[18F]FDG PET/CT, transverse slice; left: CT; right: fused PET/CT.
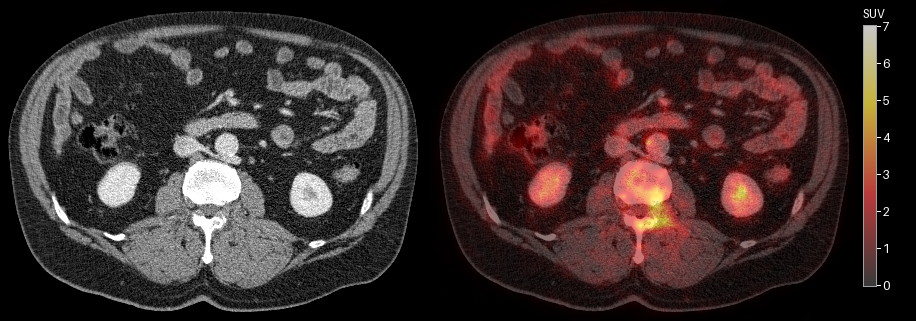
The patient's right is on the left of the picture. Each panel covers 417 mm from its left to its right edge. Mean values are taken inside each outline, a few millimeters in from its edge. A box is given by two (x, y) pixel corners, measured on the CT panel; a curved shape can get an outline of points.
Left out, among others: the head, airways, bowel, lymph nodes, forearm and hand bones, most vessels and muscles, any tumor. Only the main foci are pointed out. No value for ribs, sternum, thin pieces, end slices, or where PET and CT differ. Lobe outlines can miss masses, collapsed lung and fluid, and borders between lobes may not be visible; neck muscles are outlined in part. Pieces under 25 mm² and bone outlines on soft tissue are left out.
Abdominal level.
Structures:
- Left kidney: (290, 172)-(331, 216); mean SUV 2.8
- Right kidney: (98, 163)-(140, 207); mean SUV 2.7
- Liver: (53, 137)-(61, 153)
- Aorta: (215, 134)-(238, 156); mean SUV 1.9
- IVC: (173, 137)-(198, 156); mean SUV 1.5
- Left paraspinal muscles: (213, 228)-(288, 284); mean SUV 1.0
- Right paraspinal muscles: (127, 226)-(201, 279); mean SUV 0.8
- Left psoas muscle: (242, 175)-(263, 216); mean SUV 1.2
- Right psoas muscle: (156, 175)-(181, 213); mean SUV 1.2
- Vertebra: (182, 163)-(239, 204) and outline (194, 217) (207, 220) (218, 217) (222, 220) (221, 227) (214, 228) (210, 233) (209, 253) (212, 258) (209, 262) (202, 259) (205, 253) (205, 233) (199, 225) (194, 224); mean SUV 2.4 outside the foci
- Right ribs: (53, 197)-(68, 222) and (104, 232)-(123, 239)
- Left ribs: (361, 191)-(371, 213) and (310, 240)-(325, 247)
On PET there is increased uptake at (303, 185)-(315, 199), in or next to the left kidney (SUV up to 5.6 here).
A focus of increased uptake lies at the edge of the spine, at (217, 187)-(231, 212); SUV up to 5.8 here. There is a focus of increased uptake at the edge of the spine (SUV up to 5.4 here), at (206, 213)-(237, 228). Uptake next to a vertebra can come from degenerative change or muscle, though infection, inflammation or a tumor can look alike.